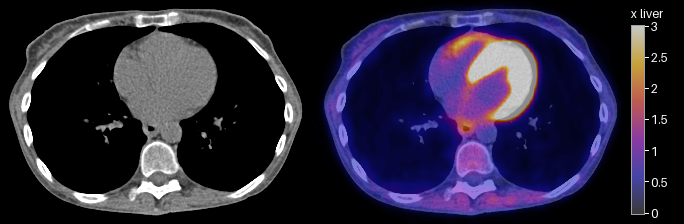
[18F]FDG PET/CT, transverse slice; CT on the left, PET fused with CT on the right.
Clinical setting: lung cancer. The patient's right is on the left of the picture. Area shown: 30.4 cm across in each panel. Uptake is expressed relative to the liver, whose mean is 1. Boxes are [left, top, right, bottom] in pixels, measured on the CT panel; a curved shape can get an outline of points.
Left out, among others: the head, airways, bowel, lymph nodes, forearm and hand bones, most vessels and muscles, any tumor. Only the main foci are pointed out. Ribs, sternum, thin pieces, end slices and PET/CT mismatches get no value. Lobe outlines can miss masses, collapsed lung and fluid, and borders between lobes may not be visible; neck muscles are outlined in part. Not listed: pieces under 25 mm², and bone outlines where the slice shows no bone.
Thoracic level.
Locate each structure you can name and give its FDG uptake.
Outlined structures:
Left lower lobe: [178, 80, 284, 190]; mean uptake 0.3 times the liver's
Right lower lobe: [29, 99, 145, 193]; mean uptake 0.4 times the liver's
Right middle lobe: [28, 26, 153, 122]; mean uptake 0.2 times the liver's
Left upper lobe: outline 183,23 211,23 242,37 265,60 274,79 243,85 224,98 209,102 220,81 217,57 202,42 161,29; mean uptake 0.3 times the liver's
Myocardium: outline 192,44 204,45 213,53 219,72 212,97 196,110 190,110 188,106 206,92 211,81 211,67 202,52 190,53 174,69 159,75 163,65; above 3 times the liver's mean, the top of the scale
Left atrium: [131, 90, 185, 121]; mean uptake 1.1 times the liver's
Right atrium: [112, 53, 151, 99]; mean uptake 0.8 times the liver's
Left ventricle: [157, 53, 210, 104]; above 3 times the liver's mean, the top of the scale
Right ventricle: [138, 33, 189, 74]; mean uptake 2.0 times the liver's
Aorta: [160, 122, 182, 142]; mean uptake 0.7 times the liver's
Left deep back muscles: [163, 193, 211, 210]; mean uptake 1.2 times the liver's
Right deep back muscles: [114, 194, 153, 212]; mean uptake 1.1 times the liver's
Sternum: [136, 15, 169, 26]
Vertebra: [141, 142, 177, 176] and [129, 183, 180, 199]; mean uptake 1.1 times the liver's
Right ribs: [71, 25, 88, 36] and [32, 63, 45, 79] and [21, 94, 30, 112] and [24, 125, 31, 145] and [37, 159, 51, 181] and [75, 193, 107, 202]
Left ribs: [249, 40, 268, 59] and [275, 77, 285, 92] and [285, 103, 291, 122] and [275, 136, 284, 155] and [228, 176, 262, 196]